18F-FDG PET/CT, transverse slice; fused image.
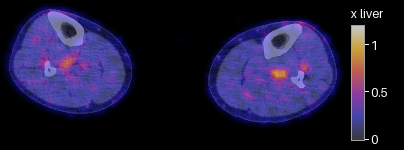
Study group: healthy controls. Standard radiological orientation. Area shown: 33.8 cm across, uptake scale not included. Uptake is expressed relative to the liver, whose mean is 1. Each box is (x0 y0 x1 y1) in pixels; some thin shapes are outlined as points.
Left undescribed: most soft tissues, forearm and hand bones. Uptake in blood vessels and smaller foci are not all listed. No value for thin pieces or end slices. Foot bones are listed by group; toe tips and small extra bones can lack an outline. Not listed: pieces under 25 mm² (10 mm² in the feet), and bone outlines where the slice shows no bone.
Lower legs.
| Structure | Location | Uptake |
|---|---|---|
| left fibula | (291 71 303 87) | - |
| right fibula | (44 61 55 76) | - |
| left tibia | (263 23 301 58) | mean uptake 0.1 times the liver's |
| right tibia | (47 11 83 46) | mean uptake 0.1 times the liver's |